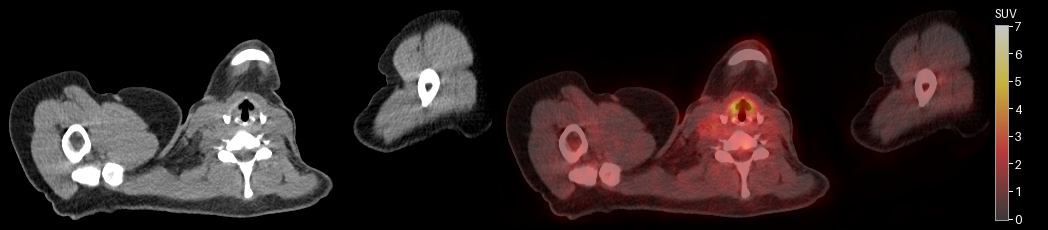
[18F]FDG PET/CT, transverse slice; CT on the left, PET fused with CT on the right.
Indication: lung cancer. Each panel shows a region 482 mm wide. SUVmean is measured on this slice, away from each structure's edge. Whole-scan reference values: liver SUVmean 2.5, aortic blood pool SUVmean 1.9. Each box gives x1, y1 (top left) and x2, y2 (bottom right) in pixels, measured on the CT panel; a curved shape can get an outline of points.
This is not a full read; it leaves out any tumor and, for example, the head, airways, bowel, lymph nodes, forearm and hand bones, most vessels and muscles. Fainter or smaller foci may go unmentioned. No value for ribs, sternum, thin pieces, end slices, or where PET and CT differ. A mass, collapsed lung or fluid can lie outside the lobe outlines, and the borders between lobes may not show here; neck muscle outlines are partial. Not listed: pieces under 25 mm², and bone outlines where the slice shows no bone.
Level of the lower cervical spine.
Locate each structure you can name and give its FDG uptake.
| Structure | Location | Uptake |
|---|---|---|
| left deep back muscles (part) | x1=253 y1=167 x2=277 y2=191 | SUVmean 1.1 |
| right deep back muscles (part) | x1=210 y1=165 x2=238 y2=191 | SUVmean 1.4 |
| right clavicle | x1=103 y1=164 x2=124 y2=184 | SUVmean 1.6 |
| left humerus | x1=418 y1=68 x2=438 y2=106 | SUVmean 1.2 |
| right humerus | x1=62 y1=124 x2=90 y2=165 | SUVmean 1.4 |
| right scapula | x1=72 y1=157 x2=100 y2=186 | SUVmean 1.5 |
| cervical vertebrae (parts of two levels) | x1=222 y1=133 x2=261 y2=149 and x1=256 y1=149 x2=271 y2=155 and x1=219 y1=150 x2=234 y2=157 and x1=256 y1=153 x2=271 y2=158 and x1=219 y1=156 x2=235 y2=161 and x1=239 y1=159 x2=254 y2=195 | SUVmean 2.3 |
There is a focus of increased uptake at the level of the lower neck, near the midline, in front of the spine (peak SUV 4.8 in this picture), at x1=232 y1=101 x2=243 y2=118. There is a focus of increased uptake at the level of the lower neck, near the midline, in front of the spine (peak SUV 4.1 in this picture), at x1=249 y1=102 x2=256 y2=113.